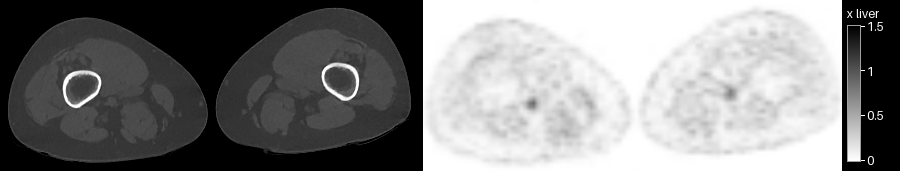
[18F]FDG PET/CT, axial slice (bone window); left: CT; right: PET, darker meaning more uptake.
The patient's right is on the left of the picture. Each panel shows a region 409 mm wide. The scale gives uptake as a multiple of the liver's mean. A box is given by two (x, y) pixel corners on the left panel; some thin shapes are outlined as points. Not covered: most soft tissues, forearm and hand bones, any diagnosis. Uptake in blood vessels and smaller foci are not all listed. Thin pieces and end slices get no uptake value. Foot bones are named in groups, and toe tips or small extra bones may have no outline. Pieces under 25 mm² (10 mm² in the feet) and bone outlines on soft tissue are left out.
Thigh level.
Left femur (322, 61)-(359, 100): mean uptake 0.1 times the liver's. Right femur (62, 68)-(101, 107): mean uptake 0.1 times the liver's.